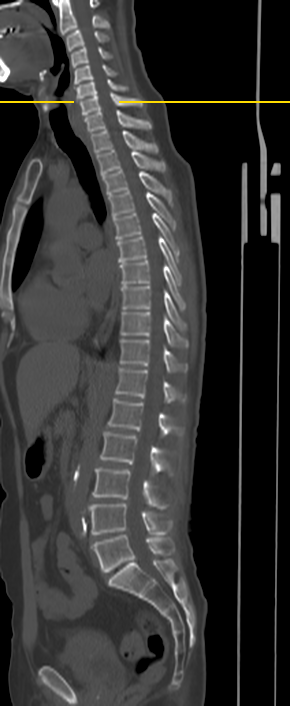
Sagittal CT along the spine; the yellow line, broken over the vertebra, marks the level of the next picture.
The line crosses the C7 vertebral body.
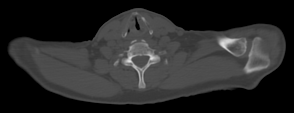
Axial CT, bone window.
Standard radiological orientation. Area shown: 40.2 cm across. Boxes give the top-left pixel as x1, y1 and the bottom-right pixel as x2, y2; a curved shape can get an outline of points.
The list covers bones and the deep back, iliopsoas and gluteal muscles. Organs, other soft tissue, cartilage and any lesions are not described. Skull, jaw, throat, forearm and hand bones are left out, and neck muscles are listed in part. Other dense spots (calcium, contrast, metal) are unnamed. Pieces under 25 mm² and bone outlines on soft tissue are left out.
Labeled structures:
C7: outline 136,42 145,42 151,49 165,51 158,55 160,60 150,64 143,72 144,87 139,87 139,73 131,65 121,61 128,57 127,52 119,56
Part of T1: x1=113 y1=60 x2=118 y2=65 and x1=164 y1=59 x2=167 y2=63
Left clavicle: x1=216 y1=36 x2=246 y2=55
Left scapula: x1=244 y1=37 x2=268 y2=73
Left paraspinal muscles (part): x1=145 y1=66 x2=163 y2=84
Right paraspinal muscles (part): x1=115 y1=69 x2=134 y2=85